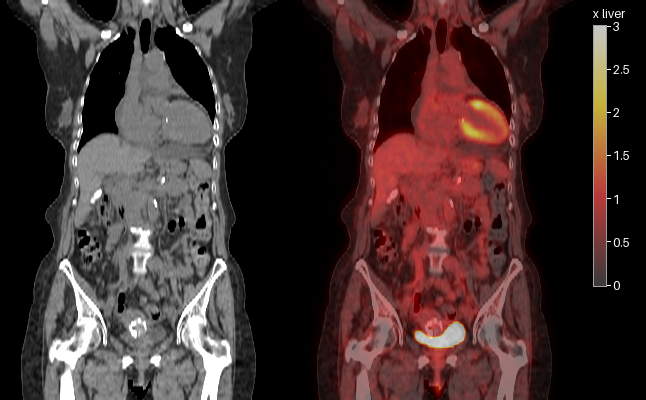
18F-FDG PET/CT, coronal slice; left: CT; right: fused PET/CT.
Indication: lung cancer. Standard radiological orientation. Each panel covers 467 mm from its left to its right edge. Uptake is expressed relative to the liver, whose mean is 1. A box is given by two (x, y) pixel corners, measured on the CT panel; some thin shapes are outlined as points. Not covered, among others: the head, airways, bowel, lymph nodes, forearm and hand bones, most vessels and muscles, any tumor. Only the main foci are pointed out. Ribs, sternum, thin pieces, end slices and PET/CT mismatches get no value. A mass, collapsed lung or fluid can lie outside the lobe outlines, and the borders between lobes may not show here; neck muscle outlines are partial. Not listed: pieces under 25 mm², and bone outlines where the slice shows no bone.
The plane lies in the middle of the trunk.
[{"structure": "urinary bladder", "location": "(122, 328)-(164, 346)", "uptake": "peak over 3 x liver, where the scale ends"}, {"structure": "liver", "location": "outline (101, 134) (111, 134) (112, 137) (118, 137) (118, 140) (123, 141) (124, 144) (129, 144) (130, 147) (140, 147) (141, 150) (148, 150) (153, 155) (150, 156) (148, 161) (144, 161) (143, 168) (140, 171) (135, 171) (134, 174) (127, 174) (126, 171) (109, 171) (108, 174) (102, 174) (97, 190) (94, 190) (91, 194) (90, 202) (88, 203) (90, 206) (88, 215) (85, 216) (82, 224) (75, 227) (75, 209) (78, 208) (78, 200) (81, 196) (78, 153) (89, 141) (93, 141) (94, 137) (100, 137)", "uptake": "mean uptake on this slice 1.0 times the whole liver's mean"}, {"structure": "right lower lobe", "location": "(78, 116)-(117, 149)", "uptake": "mean uptake 0.3 times the liver's"}, {"structure": "right middle lobe", "location": "(82, 87)-(123, 118)", "uptake": "mean uptake 0.3 times the liver's"}, {"structure": "left upper lobe", "location": "(155, 28)-(214, 121)", "uptake": "mean uptake 0.2 times the liver's"}, {"structure": "right upper lobe", "location": "(88, 34)-(131, 90)", "uptake": "mean uptake 0.3 times the liver's"}, {"structure": "pancreas", "location": "(115, 178)-(131, 199) and (159, 184)-(164, 190)", "uptake": "mean uptake 0.8 times the liver's"}, {"structure": "spleen", "location": "(191, 159)-(210, 180)", "uptake": "mean uptake 0.8 times the liver's"}, {"structure": "stomach", "location": "(157, 159)-(186, 180)", "uptake": "mean uptake 1.0 times the liver's"}, {"structure": "myocardium", "location": "outline (174, 100) (186, 100) (187, 103) (193, 103) (203, 112) (205, 118) (208, 119) (210, 128) (209, 140) (206, 143) (199, 143) (199, 141) (204, 141) (207, 136) (203, 119) (197, 115) (193, 108) (187, 108) (186, 105) (172, 105) and outline (162, 119) (167, 127) (171, 131) (174, 131) (175, 134) (178, 134) (179, 137) (185, 137) (186, 141) (196, 141) (195, 146) (187, 146) (186, 143) (179, 143) (178, 140) (171, 140) (170, 136) (165, 136) (161, 127)", "uptake": "peak uptake 2.7 times the liver's mean"}, {"structure": "right atrium", "location": "(116, 97)-(158, 143)", "uptake": "mean uptake 0.8 times the liver's"}, {"structure": "left ventricle", "location": "(161, 103)-(206, 143)", "uptake": "mean uptake 1.1 times the liver's"}, {"structure": "aorta", "location": "(145, 50)-(163, 71) and (148, 197)-(159, 224)", "uptake": "mean uptake 0.8 times the liver's"}, {"structure": "left iliac artery", "location": "(155, 256)-(164, 274) and (171, 297)-(175, 302)"}, {"structure": "right iliac artery", "location": "outline (119, 253) (121, 253) (122, 256) (120, 265) (125, 266) (125, 277) (120, 281) (118, 286) (113, 286) (112, 290) (109, 290) (109, 284) (115, 284) (120, 277)"}, {"structure": "left iliac vein", "location": "(146, 256)-(159, 271)"}, {"structure": "left external iliac or femoral vein", "location": "(168, 306)-(176, 321)"}, {"structure": "right iliac vein", "location": "(121, 244)-(131, 265) and (104, 297)-(112, 315)"}, {"structure": "inferior vena cava", "location": "(127, 206)-(140, 227)", "uptake": "mean uptake 0.8 times the liver's"}, {"structure": "pulmonary artery", "location": "(146, 69)-(169, 86)", "uptake": "mean uptake 0.8 times the liver's"}, {"structure": "left gluteus medius", "location": "(217, 272)-(232, 333)", "uptake": "mean uptake 0.3 times the liver's"}, {"structure": "right gluteus medius", "location": "(45, 272)-(65, 340)", "uptake": "mean uptake 0.5 times the liver's"}, {"structure": "left gluteus minimus", "location": "(208, 287)-(219, 336)", "uptake": "mean uptake 0.3 times the liver's"}, {"structure": "right gluteus minimus", "location": "(57, 287)-(76, 336)", "uptake": "mean uptake 0.5 times the liver's"}, {"structure": "left iliopsoas", "location": "outline (165, 259) (172, 262) (175, 269) (176, 286) (179, 291) (182, 290) (182, 287) (186, 287) (187, 284) (197, 284) (198, 281) (209, 275) (205, 286) (202, 287) (200, 293) (188, 305) (183, 305) (180, 294) (173, 290) (170, 281) (166, 277) and (198, 362)-(204, 371)", "uptake": "mean uptake 0.3 times the liver's"}, {"structure": "right iliopsoas", "location": "outline (75, 272) (90, 287) (93, 287) (96, 296) (101, 300) (99, 308) (83, 293) (76, 280) and (75, 362)-(80, 371)", "uptake": "mean uptake 0.4 times the liver's"}, {"structure": "right psoas", "location": "(113, 253)-(117, 261)"}, {"structure": "left ilium and acetabulum", "location": "outline (216, 259) (222, 259) (226, 268) (211, 284) (204, 312) (205, 324) (190, 324) (180, 334) (180, 343) (176, 343) (176, 331) (182, 312) (203, 290) (203, 287) (211, 277)", "uptake": "mean uptake 0.5 times the liver's"}, {"structure": "left pubic bone", "location": "(149, 353)-(160, 365)"}, {"structure": "right ilium and acetabulum", "location": "outline (63, 259) (67, 259) (69, 262) (74, 280) (77, 281) (80, 290) (98, 309) (106, 328) (106, 343) (103, 343) (102, 334) (97, 333) (94, 327) (91, 330) (85, 324) (77, 324) (78, 309) (74, 287) (65, 272) (59, 268)", "uptake": "mean uptake 0.6 times the liver's"}, {"structure": "right pubic bone", "location": "(122, 356)-(132, 368)"}, {"structure": "left clavicle", "location": "(184, 25)-(191, 30)"}, {"structure": "right clavicle", "location": "(101, 31)-(110, 40)"}, {"structure": "left femur", "location": "(181, 322)-(230, 399)", "uptake": "mean uptake 0.2 times the liver's"}, {"structure": "right femur", "location": "(50, 325)-(99, 399)", "uptake": "mean uptake 0.3 times the liver's"}, {"structure": "right humerus", "location": "(42, 0)-(47, 2)"}, {"structure": "vertebrae (parts of three levels)", "location": "(143, 0)-(148, 2) and (131, 228)-(149, 249) and (132, 253)-(149, 271)"}, {"structure": "right ribs", "location": "(113, 34)-(118, 40) and (96, 53)-(99, 61) and (86, 78)-(88, 86) and (81, 97)-(83, 105) and (78, 116)-(81, 124) and (78, 128)-(81, 136) and (74, 141)-(77, 149) and (72, 156)-(76, 165) and (75, 178)-(77, 186)"}, {"structure": "left ribs", "location": "(176, 28)-(183, 36) and (195, 47)-(200, 55) and (208, 69)-(211, 77) and (212, 84)-(216, 93) and (215, 103)-(219, 115) and (214, 119)-(218, 130) and (214, 134)-(218, 146) and (213, 156)-(216, 168) and (212, 184)-(215, 193) and (214, 203)-(215, 208)"}]